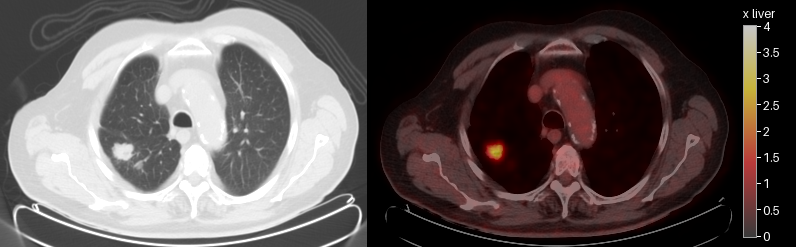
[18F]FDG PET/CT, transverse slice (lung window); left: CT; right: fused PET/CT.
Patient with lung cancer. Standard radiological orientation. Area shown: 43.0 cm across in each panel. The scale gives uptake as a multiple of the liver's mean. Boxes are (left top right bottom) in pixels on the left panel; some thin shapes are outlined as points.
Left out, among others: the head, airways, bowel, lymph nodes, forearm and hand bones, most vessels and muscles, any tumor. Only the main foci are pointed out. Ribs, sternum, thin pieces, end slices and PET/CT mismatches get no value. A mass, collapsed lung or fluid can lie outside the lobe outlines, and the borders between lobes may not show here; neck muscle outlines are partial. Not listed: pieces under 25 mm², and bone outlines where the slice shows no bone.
Thoracic level.
Anatomy and uptake:
Left lower lobe: (220 180 250 196)
Right lower lobe: (99 134 113 158) and (110 160 117 169)
Left upper lobe: (211 43 290 192); mean uptake 0.2 times the liver's
Right upper lobe: (99 54 180 190); mean uptake 0.2 times the liver's
Aorta: (183 75 223 146); mean uptake 0.8 times the liver's
Left deep back muscles: (198 195 222 215); mean uptake 0.3 times the liver's
Right deep back muscles: (159 192 188 215); mean uptake 0.3 times the liver's
Left scapula: outline 318,135 327,137 326,142 317,148 312,161 284,190 281,198 272,201 287,186 292,177 299,174 310,161
Right scapula: outline 61,153 67,155 72,174 89,191 109,201 125,200 127,205 107,204 97,209 90,207 94,201 93,196 71,176 64,161 53,160 53,154
Sternum: (168 39 211 56)
Vertebrae (parts of three levels): (187 145 204 154) and (185 155 207 176) and outline 181,183 193,188 206,184 208,186 195,202 195,215 193,217 191,216 190,199 180,188 and (164 193 175 200) and (210 194 221 203); mean uptake 0.7 times the liver's
Right ribs: (115 46 147 76) and (90 131 99 156) and (99 162 112 180) and outline 180,176 177,185 161,200 143,200 129,195 131,193 158,193 173,184
Left ribs: (272 61 293 95) and (287 124 296 153) and outline 276,176 271,186 260,197 235,203 224,203 208,181 209,178 216,187 229,196 241,197 255,192
Focal uptake in the right lung field, at (116 143 132 159): peak uptake 3.0 times the liver's mean.